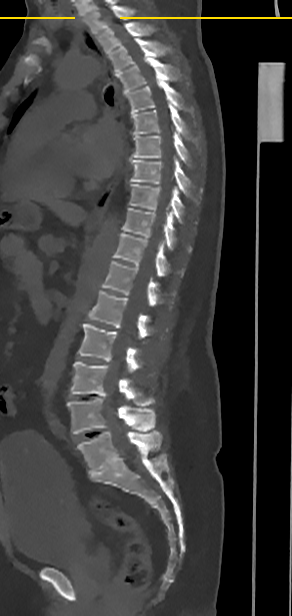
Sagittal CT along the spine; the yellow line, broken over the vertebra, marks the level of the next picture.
The slice is at T1.
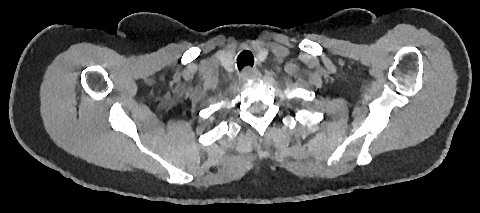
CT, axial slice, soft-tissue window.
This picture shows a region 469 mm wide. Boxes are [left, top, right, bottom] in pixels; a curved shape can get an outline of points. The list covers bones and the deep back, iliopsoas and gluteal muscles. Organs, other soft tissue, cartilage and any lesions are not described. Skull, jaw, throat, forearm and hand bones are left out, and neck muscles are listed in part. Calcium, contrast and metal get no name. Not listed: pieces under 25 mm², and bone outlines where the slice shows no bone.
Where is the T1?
At [242, 85, 273, 108] and outline 274,107 277,107 276,115 262,134 256,127 240,117 243,113 248,113 260,122 265,118 268,110.
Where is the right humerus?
At [80, 64, 112, 98].
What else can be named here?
Left humerus: [389, 46, 423, 97]
Left paraspinal muscles: [267, 123, 292, 155]
Right scapula: outline 116,105 135,122 142,146 190,175 190,180 172,183 162,164 140,151 128,135 113,129 109,115
Left clavicle: [298, 38, 322, 54]
Part of T2: [228, 122, 241, 138] and [281, 116, 294, 127]
Right rib 1: [199, 97, 236, 118]
Left rib 2: [294, 111, 323, 124]
Right clavicle: [182, 47, 201, 63]
Right paraspinal muscles: [228, 127, 258, 158]
Left scapula: outline 387,84 409,98 402,106 391,110 388,123 371,141 368,147 370,161 357,163 360,142 354,141 347,151 329,163 335,150 364,123 369,115 369,105 381,97
Right rib 2: [199, 121, 230, 144]
Left rib 1: [271, 88, 313, 100]